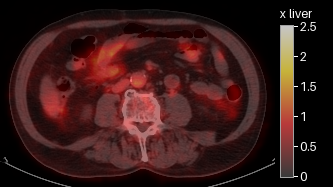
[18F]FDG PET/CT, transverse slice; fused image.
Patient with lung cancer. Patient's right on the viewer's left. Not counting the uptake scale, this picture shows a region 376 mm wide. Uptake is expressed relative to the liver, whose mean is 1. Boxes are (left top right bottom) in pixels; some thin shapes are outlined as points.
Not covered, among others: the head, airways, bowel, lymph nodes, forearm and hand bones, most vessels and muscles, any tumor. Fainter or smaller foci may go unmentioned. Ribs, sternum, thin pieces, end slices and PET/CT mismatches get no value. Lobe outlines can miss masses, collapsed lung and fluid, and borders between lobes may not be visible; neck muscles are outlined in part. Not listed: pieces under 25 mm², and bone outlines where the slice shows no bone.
Abdomen.
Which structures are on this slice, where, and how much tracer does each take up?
[{"structure": "right kidney", "location": "(83 106 90 116)"}, {"structure": "liver", "location": "(39 76 59 116)"}, {"structure": "aorta", "location": "(130 72 146 87)", "uptake": "about 0.9 x liver"}, {"structure": "IVC", "location": "(113 79 128 91)"}, {"structure": "left paraspinal muscles", "location": "(149 134 194 166)", "uptake": "about 0.3 x liver"}, {"structure": "right paraspinal muscles", "location": "(88 136 139 167)", "uptake": "about 0.3 x liver"}, {"structure": "left psoas muscle", "location": "(165 93 189 125)", "uptake": "about 0.3 x liver"}, {"structure": "right psoas muscle", "location": "(95 94 117 125)", "uptake": "about 0.4 x liver"}, {"structure": "vertebra", "location": "(118 94 168 160)", "uptake": "about 0.6 x liver"}]